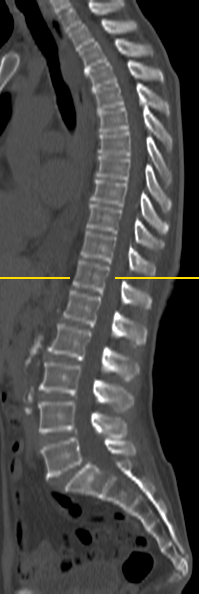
Sagittal CT along the spine; the yellow line, broken over the vertebra, marks the level of the next picture.
The line crosses the T12 vertebral body.
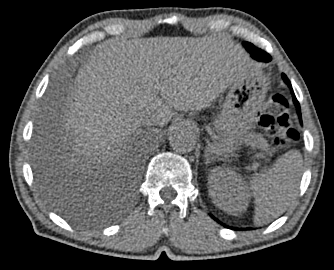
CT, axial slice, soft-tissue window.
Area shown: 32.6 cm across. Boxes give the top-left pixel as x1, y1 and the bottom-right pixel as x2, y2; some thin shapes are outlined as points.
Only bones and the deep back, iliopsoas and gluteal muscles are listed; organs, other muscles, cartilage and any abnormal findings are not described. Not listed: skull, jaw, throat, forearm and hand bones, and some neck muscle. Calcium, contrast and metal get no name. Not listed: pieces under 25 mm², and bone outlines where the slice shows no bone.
Structures:
- T12 vertebra: x1=144 y1=153 x2=192 y2=218
- Left 7th rib: x1=291 y1=79 x2=301 y2=101
- Left 8th rib: x1=304 y1=131 x2=312 y2=148
- Left 9th rib: x1=301 y1=171 x2=310 y2=193
- Left 10th rib: x1=265 y1=217 x2=286 y2=232
- Left 11th rib: x1=220 y1=229 x2=235 y2=238
- Left 12th rib: x1=190 y1=189 x2=197 y2=200
- Right 7th rib: x1=36 y1=76 x2=47 y2=96
- Right 8th rib: x1=23 y1=122 x2=32 y2=138
- Right 9th rib: x1=23 y1=163 x2=32 y2=182
- Right 10th rib: x1=50 y1=213 x2=70 y2=229
- Right 11th rib: x1=103 y1=226 x2=117 y2=235
- Right 12th rib: x1=142 y1=182 x2=148 y2=194
- Left deep back muscles: x1=171 y1=216 x2=221 y2=249
- Right deep back muscles: x1=116 y1=213 x2=163 y2=244